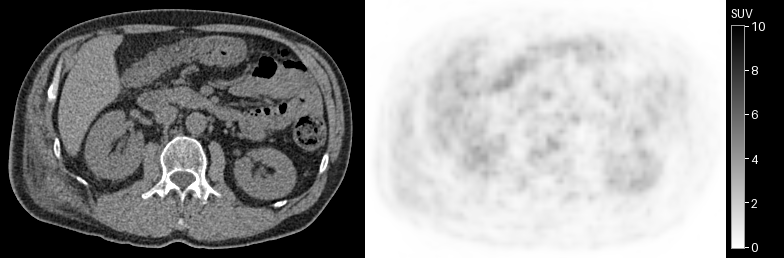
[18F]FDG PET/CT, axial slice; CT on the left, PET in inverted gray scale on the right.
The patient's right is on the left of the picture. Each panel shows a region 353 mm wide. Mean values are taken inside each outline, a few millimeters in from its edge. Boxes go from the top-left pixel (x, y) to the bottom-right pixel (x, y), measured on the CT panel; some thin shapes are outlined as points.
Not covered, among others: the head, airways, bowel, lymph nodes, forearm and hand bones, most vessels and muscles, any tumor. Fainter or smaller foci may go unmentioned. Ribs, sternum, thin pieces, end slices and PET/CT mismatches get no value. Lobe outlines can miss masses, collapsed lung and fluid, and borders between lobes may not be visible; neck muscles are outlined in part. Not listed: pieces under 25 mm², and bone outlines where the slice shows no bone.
The slice passes through the abdomen.
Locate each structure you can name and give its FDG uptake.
[{"structure": "left kidney", "location": "(234, 148) to (295, 198)", "uptake": "SUVmean 1.9"}, {"structure": "right kidney", "location": "(85, 110) to (143, 178)", "uptake": "SUVmean 2.0"}, {"structure": "liver", "location": "(57, 36) to (121, 155)", "uptake": "SUVmean 2.0"}, {"structure": "pancreas", "location": "(164, 87) to (199, 106)", "uptake": "SUVmean 1.8"}, {"structure": "aorta", "location": "(185, 111) to (206, 134)", "uptake": "SUVmean 1.5"}, {"structure": "inferior vena cava", "location": "(154, 104) to (176, 123)", "uptake": "SUVmean 1.3"}, {"structure": "left deep back muscles", "location": "(187, 199) to (266, 237)", "uptake": "SUVmean 0.4"}, {"structure": "right deep back muscles", "location": "(97, 198) to (176, 234)", "uptake": "SUVmean 0.6"}, {"structure": "left psoas", "location": "(210, 144) to (223, 180)", "uptake": "SUVmean 0.6"}, {"structure": "right psoas", "location": "(144, 145) to (156, 178)", "uptake": "SUVmean 1.0"}, {"structure": "vertebra", "location": "(142, 136) to (219, 203)", "uptake": "SUVmean 1.7"}, {"structure": "right ribs", "location": "(49, 88) to (52, 98) and (54, 138) to (59, 154) and (77, 177) to (84, 182)"}, {"structure": "left ribs", "location": "(321, 153) to (327, 170) and (276, 200) to (285, 205)"}]